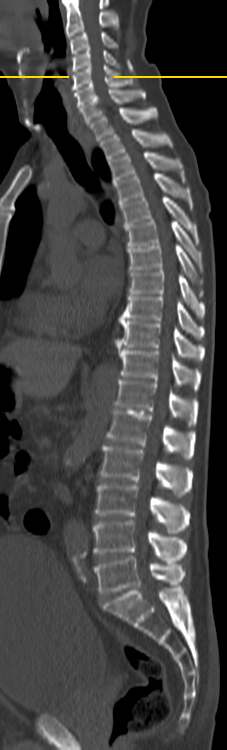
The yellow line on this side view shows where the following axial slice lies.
The line crosses the C5 vertebral body.
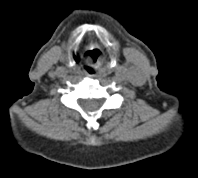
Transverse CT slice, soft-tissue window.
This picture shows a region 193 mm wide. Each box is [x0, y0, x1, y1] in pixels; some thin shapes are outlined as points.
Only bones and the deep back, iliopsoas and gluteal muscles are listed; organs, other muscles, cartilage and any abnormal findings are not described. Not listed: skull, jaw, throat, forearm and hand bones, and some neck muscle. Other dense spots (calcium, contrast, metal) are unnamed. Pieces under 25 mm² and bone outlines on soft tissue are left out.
The C5 vertebra is at [58, 78, 121, 129]. Left deep back muscles (part) at [104, 119, 121, 133]. The right deep back muscles (part) are at [65, 126, 72, 130].